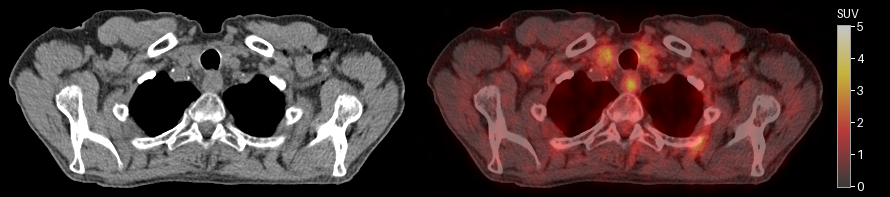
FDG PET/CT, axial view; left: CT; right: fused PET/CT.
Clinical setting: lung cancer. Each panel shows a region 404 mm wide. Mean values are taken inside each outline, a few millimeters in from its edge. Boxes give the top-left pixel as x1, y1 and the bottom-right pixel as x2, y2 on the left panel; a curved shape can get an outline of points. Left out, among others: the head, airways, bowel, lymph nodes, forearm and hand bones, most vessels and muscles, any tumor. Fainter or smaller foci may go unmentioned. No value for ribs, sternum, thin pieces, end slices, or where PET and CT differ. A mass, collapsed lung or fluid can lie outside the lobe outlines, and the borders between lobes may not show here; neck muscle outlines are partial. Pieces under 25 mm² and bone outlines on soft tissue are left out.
The slice passes through the thoracic inlet.
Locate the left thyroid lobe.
At x1=206 y1=43 x2=230 y2=62.
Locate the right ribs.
At x1=138 y1=71 x2=154 y2=82 and x1=114 y1=105 x2=128 y2=121 and outline 185,115 189,123 166,141 148,147 138,147 132,142 135,139 160,136 177,126.
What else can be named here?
Left clavicle: x1=245 y1=36 x2=273 y2=56; SUVmean about 0.5
Left ribs: x1=269 y1=77 x2=285 y2=89 and x1=286 y1=108 x2=300 y2=124 and outline 228,124 244,137 273,137 274,139 283,137 283,139 274,146 254,146 236,136 228,128
Right upper lobe: x1=131 y1=73 x2=199 y2=135; SUVmean about 0.7
Left upper lobe: x1=226 y1=77 x2=282 y2=135; SUVmean about 0.6
Left scapula: x1=313 y1=95 x2=361 y2=175; SUVmean about 0.6
Vertebrae (parts of two levels): x1=189 y1=93 x2=225 y2=121 and x1=169 y1=123 x2=200 y2=149 and outline 218,125 222,125 226,134 231,134 239,139 243,143 242,149 235,149 228,142 223,141 220,136 214,138 212,136; SUVmean about 1.4
Right thyroid lobe: x1=190 y1=45 x2=205 y2=67
Right clavicle: x1=147 y1=33 x2=177 y2=56; SUVmean about 0.7
Right deep back muscles: x1=169 y1=142 x2=202 y2=167; SUVmean about 0.8
Right scapula: outline 72,85 81,91 82,107 90,128 103,136 114,151 100,143 84,141 80,147 83,172 70,167 74,159 71,125 56,101 60,90; SUVmean about 0.7
Left deep back muscles: x1=212 y1=143 x2=242 y2=166; SUVmean about 1.0
A focus of increased uptake lies in the lower neck or upper chest, near the midline, next to the spine, at x1=209 y1=79 x2=216 y2=90; peak SUV 3.4 in this picture. Focal uptake in the lower neck or upper chest, right of the midline, next to the right thyroid lobe, at x1=182 y1=49 x2=192 y2=62: peak SUV 3.2 in this picture.